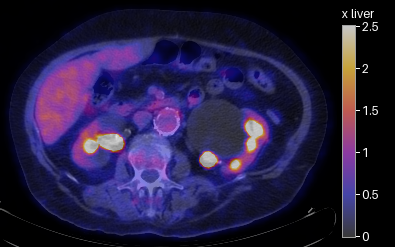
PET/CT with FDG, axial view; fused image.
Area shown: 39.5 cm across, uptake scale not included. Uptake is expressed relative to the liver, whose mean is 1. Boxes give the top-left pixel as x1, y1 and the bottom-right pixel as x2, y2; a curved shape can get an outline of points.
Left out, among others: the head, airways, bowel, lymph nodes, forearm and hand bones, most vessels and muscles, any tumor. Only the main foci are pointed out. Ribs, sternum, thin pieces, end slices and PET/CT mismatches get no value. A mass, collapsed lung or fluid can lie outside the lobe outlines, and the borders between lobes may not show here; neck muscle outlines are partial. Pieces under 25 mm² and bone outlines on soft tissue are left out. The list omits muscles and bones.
Abdominal level.
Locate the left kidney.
At x1=215 y1=114 x2=267 y2=172.
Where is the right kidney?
At x1=71 y1=117 x2=118 y2=169.
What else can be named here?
Pancreas: x1=130 y1=95 x2=148 y2=107
Aorta: x1=154 y1=108 x2=178 y2=134; about 0.8 x liver
Liver: outline 139,39 156,41 150,55 125,69 110,70 102,67 92,87 88,89 86,106 78,119 54,143 44,143 35,117 35,106 49,72 64,63 98,52 108,45 123,45; mean uptake on this slice 1.0 times the whole liver's mean
IVC: x1=133 y1=111 x2=151 y2=125; about 0.7 x liver
On PET there is increased uptake at x1=199 y1=151 x2=217 y2=167, x1=231 y1=160 x2=239 y2=168 and x1=245 y1=120 x2=262 y2=151, in or next to the left kidney (highest among them: peak above the display maximum of 2.5 x liver). Increased uptake in or close to the right kidney lies at x1=84 y1=134 x2=123 y2=152; peak above the display maximum of 2.5 x liver.